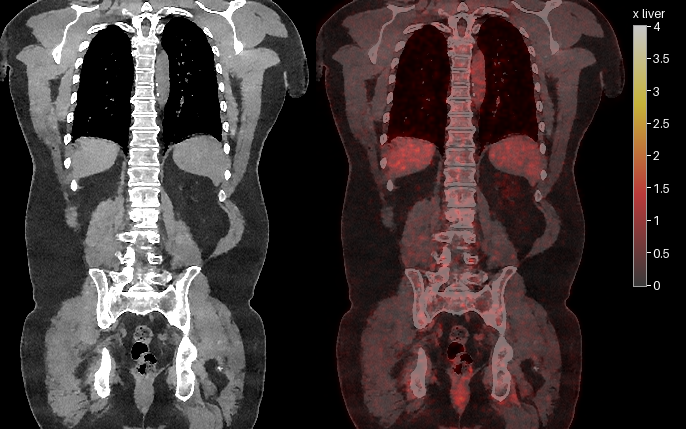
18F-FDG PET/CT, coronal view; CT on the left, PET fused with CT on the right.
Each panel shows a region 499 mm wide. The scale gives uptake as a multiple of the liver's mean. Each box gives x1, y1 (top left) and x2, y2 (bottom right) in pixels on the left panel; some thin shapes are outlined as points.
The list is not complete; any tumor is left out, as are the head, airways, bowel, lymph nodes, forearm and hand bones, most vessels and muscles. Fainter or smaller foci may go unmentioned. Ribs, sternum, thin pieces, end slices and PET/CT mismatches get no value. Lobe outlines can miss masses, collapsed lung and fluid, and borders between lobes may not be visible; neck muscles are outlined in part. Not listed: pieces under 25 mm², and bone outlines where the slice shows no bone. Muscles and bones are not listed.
The plane lies in the back part of the trunk.
[{"structure": "liver", "location": "x1=71 y1=135 x2=118 y2=177", "uptake": "here 0.9 times the whole liver's mean"}, {"structure": "left lower lobe", "location": "x1=161 y1=41 x2=221 y2=145", "uptake": "mean uptake 0.3 times the liver's"}, {"structure": "right lower lobe", "location": "x1=72 y1=54 x2=132 y2=150", "uptake": "mean uptake 0.3 times the liver's"}, {"structure": "left upper lobe", "location": "x1=161 y1=16 x2=209 y2=49 and x1=213 y1=68 x2=216 y2=80", "uptake": "mean uptake 0.3 times the liver's"}, {"structure": "right upper lobe", "location": "x1=81 y1=24 x2=130 y2=68", "uptake": "mean uptake 0.3 times the liver's"}, {"structure": "spleen", "location": "x1=172 y1=135 x2=224 y2=184", "uptake": "mean uptake 0.8 times the liver's"}, {"structure": "aorta", "location": "x1=154 y1=49 x2=169 y2=108", "uptake": "mean uptake 0.8 times the liver's"}]